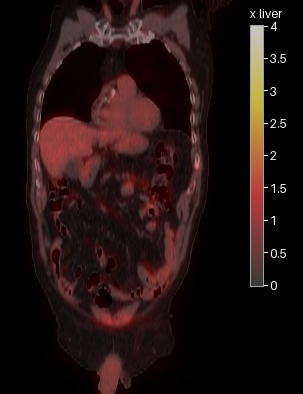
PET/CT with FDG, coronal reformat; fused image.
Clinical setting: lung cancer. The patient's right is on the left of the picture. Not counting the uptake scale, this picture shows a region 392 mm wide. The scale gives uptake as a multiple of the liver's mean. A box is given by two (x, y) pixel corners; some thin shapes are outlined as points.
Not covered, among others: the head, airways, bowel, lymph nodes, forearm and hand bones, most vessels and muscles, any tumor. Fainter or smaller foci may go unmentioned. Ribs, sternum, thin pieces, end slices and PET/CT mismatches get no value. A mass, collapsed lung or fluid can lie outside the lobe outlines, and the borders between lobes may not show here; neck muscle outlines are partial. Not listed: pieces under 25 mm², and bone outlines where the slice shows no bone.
The plane lies in the front part of the trunk.
The gallbladder is at (64, 156)-(83, 177), mean uptake 0.4 times the liver's. The liver is at (40, 116)-(129, 177), mean uptake on this slice 0.9 times the whole liver's mean. Left lower lobe: (166, 116)-(190, 133). The right lower lobe is at (42, 119)-(45, 124). Right middle lobe, (42, 84)-(99, 118), mean uptake 0.2 times the liver's. Left upper lobe, (126, 41)-(190, 118), mean uptake 0.2 times the liver's. Right upper lobe (49, 44)-(105, 87): mean uptake 0.1 times the liver's. The pancreas is at (101, 172)-(110, 180) and (121, 175)-(129, 177). The stomach is at (114, 134)-(148, 155) and (91, 156)-(99, 168), mean uptake 0.7 times the liver's. Myocardium at (126, 97)-(161, 130). The right atrium is at (89, 94)-(101, 121). Left ventricle (134, 103)-(156, 127): mean uptake 0.8 times the liver's. Right ventricle, (100, 88)-(135, 130), mean uptake 0.7 times the liver's. Pulmonary artery (117, 75)-(135, 90): mean uptake 0.8 times the liver's. Left clavicle at (130, 22)-(141, 33). Right clavicle at (96, 22)-(108, 33). Sternum at (103, 28)-(136, 43). Right ribs: (73, 44)-(79, 49) and (56, 63)-(61, 68) and (45, 78)-(50, 83) and (40, 94)-(43, 102) and (37, 113)-(40, 121) and (34, 131)-(38, 143) and (35, 159)-(39, 171). The left ribs are at (166, 44)-(169, 52) and (186, 78)-(190, 87) and (190, 94)-(194, 102) and (190, 113)-(193, 124) and (191, 131)-(196, 143) and (195, 153)-(199, 168) and (189, 181)-(194, 190).